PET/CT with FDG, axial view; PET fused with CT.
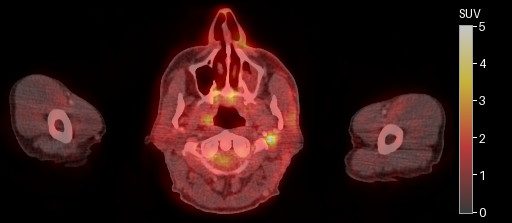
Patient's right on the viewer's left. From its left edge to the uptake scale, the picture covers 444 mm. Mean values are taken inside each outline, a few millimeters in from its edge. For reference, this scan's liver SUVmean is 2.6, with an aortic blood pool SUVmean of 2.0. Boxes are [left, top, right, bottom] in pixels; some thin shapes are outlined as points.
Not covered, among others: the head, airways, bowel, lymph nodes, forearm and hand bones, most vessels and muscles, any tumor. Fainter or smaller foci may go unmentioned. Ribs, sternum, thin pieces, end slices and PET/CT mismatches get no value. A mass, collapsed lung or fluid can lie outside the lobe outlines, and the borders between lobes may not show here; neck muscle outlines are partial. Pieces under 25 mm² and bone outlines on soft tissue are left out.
Level of the upper cervical spine.
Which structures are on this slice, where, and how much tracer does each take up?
Left humerus [378, 124, 402, 154]: SUVmean 0.8. Right humerus, [48, 109, 71, 142], SUVmean 0.8. Cervical vertebrae (parts of two levels) [201, 130, 249, 156] and [255, 138, 268, 151] and [221, 138, 231, 149] and [182, 143, 200, 156] and [213, 169, 221, 173]: SUVmean 1.6.